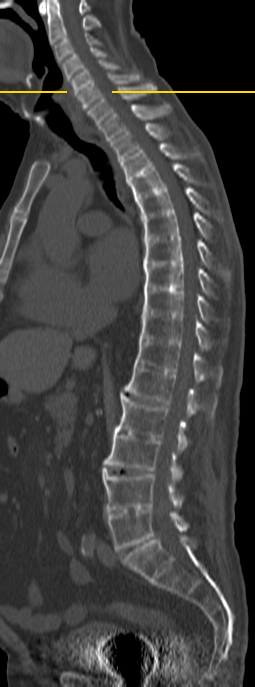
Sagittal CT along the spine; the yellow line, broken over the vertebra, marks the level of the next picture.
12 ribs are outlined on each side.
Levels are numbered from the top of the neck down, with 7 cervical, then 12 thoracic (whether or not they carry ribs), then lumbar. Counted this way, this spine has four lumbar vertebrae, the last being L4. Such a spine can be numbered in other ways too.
Level: C6.
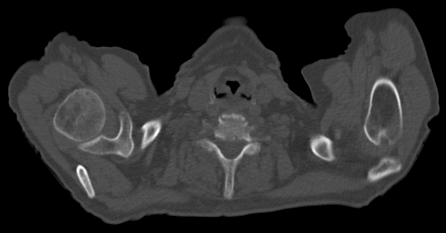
Transverse CT slice, bone window.
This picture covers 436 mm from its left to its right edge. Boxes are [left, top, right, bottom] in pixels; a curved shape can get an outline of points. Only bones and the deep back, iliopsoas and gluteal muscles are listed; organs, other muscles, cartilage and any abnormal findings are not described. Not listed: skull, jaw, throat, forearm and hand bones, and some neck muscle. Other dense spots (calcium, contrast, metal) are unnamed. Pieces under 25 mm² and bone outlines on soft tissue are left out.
Labeled structures:
- Part of C5: [221, 113, 242, 118]
- C6: [200, 116, 268, 142]
- Part of C7: outline 205,138 228,159 236,158 249,143 261,146 259,153 240,156 233,170 235,186 228,199 225,195 225,167 217,153 195,145 195,141
- Left clavicle: [310, 134, 338, 161]
- Right clavicle: [140, 118, 161, 149]
- Left humerus: [363, 76, 403, 148]
- Right humerus: [53, 88, 105, 143]
- Left scapula: [368, 150, 400, 183]
- Right scapula: [76, 114, 134, 157] and [76, 164, 94, 198]
- Left paraspinal muscles (part): [237, 158, 268, 191]
- Right paraspinal muscles (part): [186, 156, 219, 189]